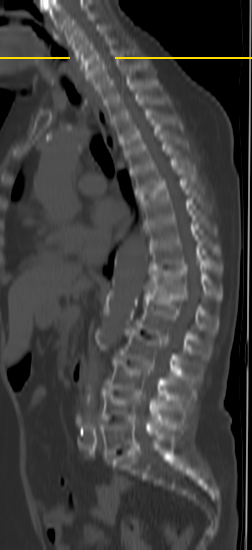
Sagittal CT along the spine; the yellow line, broken over the vertebra, marks the level of the next picture.
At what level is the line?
The line crosses the C5 vertebral body.
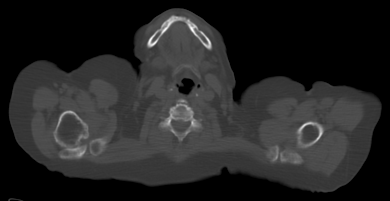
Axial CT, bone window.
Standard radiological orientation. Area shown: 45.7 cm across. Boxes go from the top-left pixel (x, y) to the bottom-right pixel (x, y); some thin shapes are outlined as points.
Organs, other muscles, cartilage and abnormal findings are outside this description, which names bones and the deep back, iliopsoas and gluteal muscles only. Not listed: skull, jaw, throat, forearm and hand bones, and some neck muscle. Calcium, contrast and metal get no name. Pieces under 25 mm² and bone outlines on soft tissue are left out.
C5 vertebra: (171, 100) to (191, 115). The part of C6 is at (159, 110) to (201, 141). Left clavicle: (270, 147) to (278, 159). The right clavicle is at (89, 139) to (105, 154). Left humerus: (297, 120) to (324, 147). Right humerus at (54, 110) to (88, 148). The left scapula is at (280, 149) to (300, 162). Right scapula: (61, 141) to (88, 157). The left deep back muscles (part) are at (186, 133) to (202, 149). Right deep back muscles (part) at (150, 131) to (171, 149).